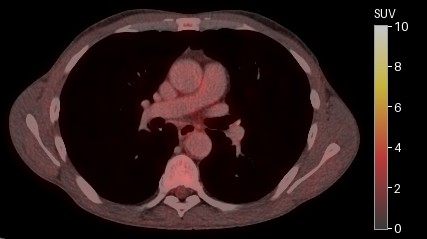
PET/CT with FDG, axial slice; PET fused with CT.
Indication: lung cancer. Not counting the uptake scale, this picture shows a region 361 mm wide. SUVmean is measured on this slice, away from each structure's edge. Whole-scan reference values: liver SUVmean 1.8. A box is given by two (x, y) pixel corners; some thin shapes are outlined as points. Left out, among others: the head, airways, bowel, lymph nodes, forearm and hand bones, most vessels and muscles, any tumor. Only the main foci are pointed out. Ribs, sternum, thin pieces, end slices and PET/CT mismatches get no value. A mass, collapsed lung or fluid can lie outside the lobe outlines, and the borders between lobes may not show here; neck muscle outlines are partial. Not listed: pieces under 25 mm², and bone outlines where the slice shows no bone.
Thoracic level.
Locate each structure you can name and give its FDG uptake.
Left lower lobe, (199, 131)-(300, 201), SUVmean 0.3, well below the liver. The right lower lobe is at (66, 120)-(177, 203), SUVmean 0.3, well below the liver. Left upper lobe, (192, 30)-(311, 150), SUVmean 0.3, well below the liver. Right upper lobe (59, 31)-(197, 143): SUVmean 0.3, well below the liver. The aorta is at (169, 59)-(202, 90) and (186, 131)-(211, 158), SUVmean 1.7, similar to the liver. Pulmonary artery, (149, 62)-(226, 116) and (230, 127)-(243, 141), SUVmean 1.8, similar to the liver. The left deep back muscles are at (186, 207)-(220, 223), SUVmean 0.9. Right deep back muscles (149, 207)-(177, 224): SUVmean 1.0. The left scapula is at outline (332, 143) (339, 147) (338, 150) (289, 190) (295, 181) (318, 165) (325, 150). Right scapula: (26, 114)-(58, 164). Sternum at (175, 18)-(201, 30). The vertebrae (parts of two levels) are at (163, 154)-(198, 189) and (167, 196)-(177, 200) and (187, 196)-(197, 200) and (164, 199)-(198, 215), SUVmean 2.3. Right ribs at (115, 25)-(135, 32) and (66, 47)-(86, 72) and (50, 99)-(58, 123) and (56, 137)-(66, 161) and (78, 177)-(100, 203) and (137, 186)-(166, 210). Left ribs: (238, 25)-(254, 30) and (292, 51)-(309, 72) and (310, 91)-(319, 109) and (307, 125)-(315, 149) and (272, 168)-(295, 198) and (197, 186)-(238, 210).